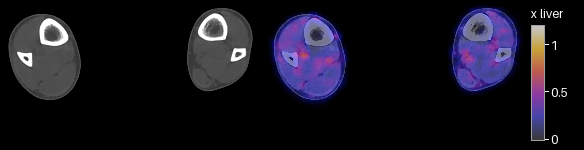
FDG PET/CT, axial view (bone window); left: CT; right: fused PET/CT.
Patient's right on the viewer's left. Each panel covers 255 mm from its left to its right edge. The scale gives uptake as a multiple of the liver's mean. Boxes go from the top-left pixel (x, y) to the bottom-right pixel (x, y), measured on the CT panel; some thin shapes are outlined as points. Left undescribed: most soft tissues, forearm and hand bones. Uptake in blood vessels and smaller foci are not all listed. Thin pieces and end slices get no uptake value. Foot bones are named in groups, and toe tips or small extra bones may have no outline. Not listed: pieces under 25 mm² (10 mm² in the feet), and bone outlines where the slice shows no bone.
The slice passes through the lower legs.
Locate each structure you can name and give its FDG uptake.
Left fibula at (230, 48) to (246, 62). The right fibula is at (17, 51) to (32, 66). Left tibia (198, 12) to (228, 40): mean uptake 0.1 times the liver's. The right tibia is at (38, 17) to (68, 47), mean uptake 0.1 times the liver's.